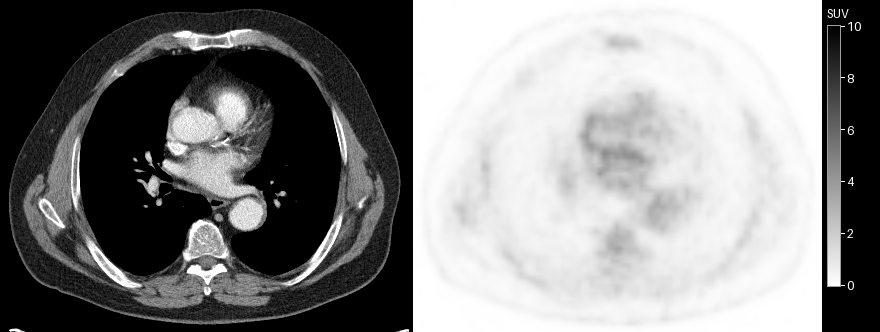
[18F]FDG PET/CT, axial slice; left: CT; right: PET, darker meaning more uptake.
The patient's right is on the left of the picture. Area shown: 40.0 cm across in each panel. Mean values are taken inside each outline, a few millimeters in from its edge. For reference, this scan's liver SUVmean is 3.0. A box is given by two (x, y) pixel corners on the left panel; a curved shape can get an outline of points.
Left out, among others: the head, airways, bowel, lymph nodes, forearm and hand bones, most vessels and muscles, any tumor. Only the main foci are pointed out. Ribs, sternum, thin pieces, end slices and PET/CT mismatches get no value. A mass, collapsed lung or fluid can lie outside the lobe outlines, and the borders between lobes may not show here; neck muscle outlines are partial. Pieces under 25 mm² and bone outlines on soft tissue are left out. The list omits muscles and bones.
Chest.
Lower lobe of the left lung, (233, 182)-(336, 273), mean SUV 0.6, well below the liver. Lower lobe of the right lung (83, 187)-(210, 275): mean SUV 0.6, well below the liver. Middle lobe of the right lung (80, 96)-(173, 201): mean SUV 0.6, well below the liver. The upper lobe of the left lung is at (219, 51)-(340, 186), mean SUV 0.4, well below the liver. Upper lobe of the right lung (100, 56)-(209, 99): mean SUV 0.3, well below the liver. Heart muscle at (247, 117)-(275, 146). The left atrium is at (184, 150)-(239, 189), mean SUV 3.0, similar to the liver. The aorta is at (173, 108)-(216, 142) and (228, 197)-(263, 230), mean SUV 2.6, similar to the liver. Right ventricular outflow tract where it becomes the main pulmonary artery, (207, 83)-(252, 127), mean SUV 2.1, below the liver.